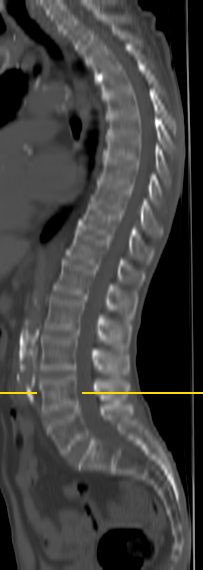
Sagittal CT along the spine; the yellow line, broken over the vertebra, marks the level of the next picture.
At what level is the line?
Level: L4.
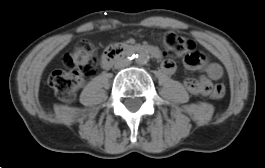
Transverse CT slice, soft-tissue window.
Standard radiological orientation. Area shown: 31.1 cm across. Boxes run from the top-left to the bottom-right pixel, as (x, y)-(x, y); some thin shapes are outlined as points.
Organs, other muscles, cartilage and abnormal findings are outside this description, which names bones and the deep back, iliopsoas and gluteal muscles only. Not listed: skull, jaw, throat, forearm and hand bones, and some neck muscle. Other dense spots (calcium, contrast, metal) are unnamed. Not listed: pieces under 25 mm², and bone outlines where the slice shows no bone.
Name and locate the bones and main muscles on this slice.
On this slice:
- L4 vertebra: (108, 68)-(161, 141)
- Left deep back muscles: (140, 110)-(189, 150)
- Right deep back muscles: (79, 113)-(127, 151)
- Left psoas: (156, 72)-(186, 102)
- Right psoas: (81, 73)-(109, 104)